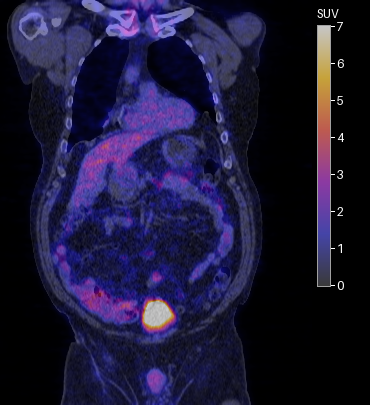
FDG PET/CT, coronal reformat; PET fused with CT.
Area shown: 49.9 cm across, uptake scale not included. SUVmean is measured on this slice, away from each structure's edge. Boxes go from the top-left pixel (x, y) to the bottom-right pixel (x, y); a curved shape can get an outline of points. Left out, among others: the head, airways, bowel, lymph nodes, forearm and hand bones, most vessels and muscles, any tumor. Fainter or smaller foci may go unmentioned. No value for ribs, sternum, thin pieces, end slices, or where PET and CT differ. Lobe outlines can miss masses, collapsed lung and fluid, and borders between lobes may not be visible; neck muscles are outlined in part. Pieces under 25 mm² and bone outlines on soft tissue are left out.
The plane lies in the front part of the trunk.
| Structure | Location | Uptake |
|---|---|---|
| urinary bladder | (143, 306) to (173, 331) | peak above SUV 7, the top of the scale |
| gallbladder | (82, 197) to (93, 205) | - |
| liver | outline (124, 133) (154, 135) (154, 138) (145, 141) (127, 156) (125, 162) (116, 170) (112, 170) (112, 161) (108, 160) (103, 176) (105, 185) (101, 190) (95, 196) (85, 198) (76, 207) (66, 209) (76, 186) (77, 174) (85, 154) (99, 142) | SUVmean 2.3 |
| right middle lobe | (68, 97) to (114, 149) | SUVmean 0.5 |
| left upper lobe | (147, 37) to (213, 119) | SUVmean 0.4 |
| right upper lobe | (74, 39) to (128, 100) | SUVmean 0.4 |
| pancreas | outline (146, 172) (149, 172) (152, 181) (149, 181) (148, 179) (147, 181) (145, 181) (144, 179) (144, 186) (140, 188) (138, 192) (136, 192) (138, 190) (138, 186) (140, 185) (140, 180) and (130, 193) to (135, 200) | - |
| stomach | (108, 163) to (137, 200) and (161, 139) to (195, 168) | SUVmean 1.1 |
| myocardium | (154, 96) to (195, 130) | SUVmean 1.8 |
| right atrium | (110, 111) to (123, 121) | - |
| left ventricle | (165, 101) to (190, 126) | SUVmean 1.9 |
| right ventricle | (122, 88) to (168, 134) | SUVmean 1.8 |
| aorta | (124, 67) to (138, 83) | - |
| pulmonary artery | (140, 82) to (154, 89) | - |
| left clavicle | (151, 7) to (192, 31) | SUVmean 1.4 |
| right clavicle | (110, 11) to (134, 27) and (82, 0) to (103, 10) | SUVmean 1.7 |
| right humerus | (19, 11) to (47, 38) | SUVmean 0.8 |
| right scapula | (52, 17) to (59, 25) | - |
| sternum | (127, 26) to (135, 35) | - |
| right ribs | (107, 24) to (111, 33) and (94, 39) to (99, 46) and (79, 58) to (83, 65) and (72, 77) to (76, 85) and (68, 97) to (72, 106) and (65, 118) to (71, 128) and (61, 141) to (67, 151) | - |
| left ribs | (185, 41) to (191, 46) and (197, 56) to (203, 63) and (206, 73) to (210, 81) and (213, 94) to (217, 102) and (216, 112) to (220, 123) and (220, 133) to (226, 143) and (224, 157) to (231, 168) | - |